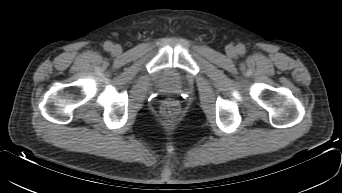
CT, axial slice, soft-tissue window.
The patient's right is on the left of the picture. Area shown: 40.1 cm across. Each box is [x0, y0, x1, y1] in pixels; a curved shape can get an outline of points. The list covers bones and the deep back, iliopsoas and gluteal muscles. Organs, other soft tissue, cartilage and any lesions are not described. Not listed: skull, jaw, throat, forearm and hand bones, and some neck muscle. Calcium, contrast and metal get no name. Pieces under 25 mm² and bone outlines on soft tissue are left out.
Pelvis.
Labeled structures:
- Left ischium: [216, 97, 240, 132]
- Left pubic bone: [174, 44, 198, 74]
- Right ischium: [101, 92, 127, 128]
- Right pubic bone: [146, 45, 172, 72]
- Left femur: [250, 82, 303, 127]
- Right femur: [39, 77, 97, 123]
- Left gluteus maximus: [186, 130, 296, 166]
- Right gluteus maximus: [38, 124, 152, 164]
- Left iliopsoas: [247, 53, 272, 78]
- Right iliopsoas: [73, 51, 102, 70]